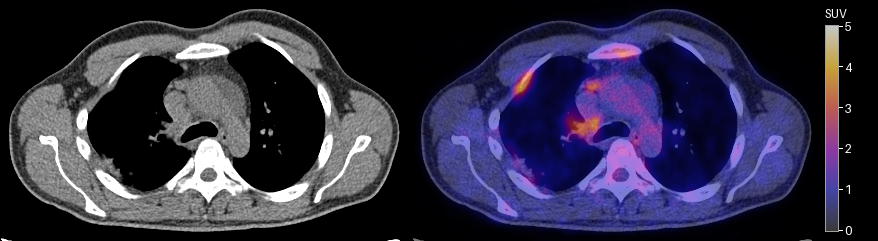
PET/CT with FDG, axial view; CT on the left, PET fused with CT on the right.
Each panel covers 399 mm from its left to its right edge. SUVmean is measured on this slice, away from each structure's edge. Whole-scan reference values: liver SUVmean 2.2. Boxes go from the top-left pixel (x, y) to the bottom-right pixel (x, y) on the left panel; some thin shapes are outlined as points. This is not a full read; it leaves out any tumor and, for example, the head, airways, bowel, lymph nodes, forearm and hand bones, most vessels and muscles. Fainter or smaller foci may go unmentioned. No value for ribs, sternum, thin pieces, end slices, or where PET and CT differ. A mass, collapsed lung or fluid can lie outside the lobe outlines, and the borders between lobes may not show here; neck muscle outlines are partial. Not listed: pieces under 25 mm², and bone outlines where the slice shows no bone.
The slice passes through the chest.
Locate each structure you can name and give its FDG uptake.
[{"structure": "left lower lobe", "location": "(234, 159) to (302, 191)", "uptake": "SUVmean 0.7, well below the liver"}, {"structure": "right lower lobe", "location": "(136, 165) to (182, 189)"}, {"structure": "left upper lobe", "location": "(229, 44) to (324, 172)", "uptake": "SUVmean 0.5, well below the liver"}, {"structure": "right upper lobe", "location": "(88, 58) to (188, 186)", "uptake": "SUVmean 0.6, well below the liver"}, {"structure": "aorta", "location": "outline (203, 78) (218, 87) (225, 112) (247, 130) (248, 151) (241, 157) (229, 151) (223, 122) (203, 111) (189, 97) (193, 82)", "uptake": "SUVmean 1.5, below the liver"}, {"structure": "left deep back muscles", "location": "(213, 193) to (247, 215)", "uptake": "SUVmean 0.8"}, {"structure": "right deep back muscles", "location": "(165, 192) to (202, 215)", "uptake": "SUVmean 0.9"}, {"structure": "left scapula", "location": "outline (362, 135) (370, 138) (368, 144) (350, 157) (342, 174) (326, 187) (316, 200) (318, 191) (342, 170) (349, 152) (357, 138)"}, {"structure": "right scapula", "location": "outline (41, 136) (52, 136) (56, 139) (57, 156) (62, 171) (103, 214) (86, 209) (84, 196) (63, 176) (56, 162) (54, 149) (42, 143)"}, {"structure": "sternum", "location": "(178, 42) to (226, 58)"}, {"structure": "vertebra", "location": "(177, 141) to (241, 200)", "uptake": "SUVmean 1.5"}, {"structure": "right ribs", "location": "(109, 55) to (138, 83) and (77, 110) to (87, 129) and (77, 139) to (88, 158) and (166, 160) to (192, 187) and outline (97, 172) (105, 173) (115, 179) (129, 195) (139, 197) (123, 197) (117, 194) (100, 180)"}, {"structure": "left ribs", "location": "(262, 38) to (292, 63) and (319, 85) to (330, 115) and (319, 136) to (330, 168) and (225, 161) to (247, 188) and (266, 185) to (305, 201)"}]
Focal uptake in the chest, right of the midline, next to a right rib and the right upper lobe, at (104, 76) to (117, 92): peak SUV 3.9 in this picture. There is a focus of increased uptake in the chest, right of the midline, next to the right upper lobe (peak SUV 3.5 in this picture), at (162, 119) to (185, 132).